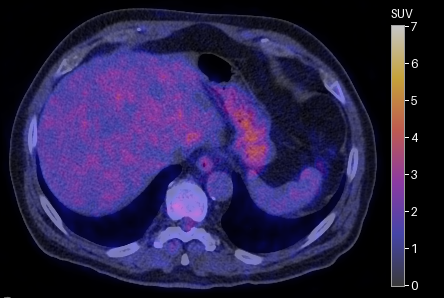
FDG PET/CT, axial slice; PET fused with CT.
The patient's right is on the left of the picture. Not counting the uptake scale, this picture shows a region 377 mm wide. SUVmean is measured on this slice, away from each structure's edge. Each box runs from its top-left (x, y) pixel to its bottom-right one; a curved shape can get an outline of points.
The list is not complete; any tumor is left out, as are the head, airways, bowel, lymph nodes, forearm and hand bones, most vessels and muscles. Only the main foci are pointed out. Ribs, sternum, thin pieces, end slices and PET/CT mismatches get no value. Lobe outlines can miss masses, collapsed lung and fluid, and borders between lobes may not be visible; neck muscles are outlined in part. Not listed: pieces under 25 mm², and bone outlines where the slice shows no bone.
Level of the lung bases and upper abdomen.
| Structure | Location | Uptake |
|---|---|---|
| liver | (38, 51) to (225, 214) | mean SUV 2.0 |
| lower lobe of the left lung | outline (233, 173) (239, 175) (253, 204) (267, 215) (284, 219) (303, 218) (319, 212) (334, 197) (343, 179) (343, 184) (334, 206) (305, 235) (274, 251) (249, 251) (235, 243) (223, 226) (223, 216) (233, 198) | mean SUV 0.5 |
| lower lobe of the right lung | outline (172, 165) (177, 165) (180, 171) (166, 185) (156, 214) (139, 237) (117, 246) (96, 243) (73, 231) (44, 194) (38, 177) (39, 168) (49, 192) (70, 212) (84, 218) (103, 218) (128, 207) (164, 168) | mean SUV 0.5 |
| spleen | (247, 167) to (320, 214) | mean SUV 1.6 |
| stomach with its contents | (198, 51) to (276, 166) | mean SUV 2.0; in or next to it: SUV up to 4.1 here |
| aorta | (206, 172) to (232, 201) | mean SUV 1.4 |
| IVC | (160, 148) to (186, 164) | mean SUV 1.1 |
| left paraspinal muscles | (190, 244) to (236, 272) | mean SUV 0.8 |
| right paraspinal muscles | (130, 242) to (180, 268) | mean SUV 1.1 |
| vertebrae (parts of two levels) | (167, 182) to (206, 221) and (153, 227) to (216, 251) and (181, 253) to (188, 264) | mean SUV 1.9 |
| right ribs | (56, 59) to (72, 75) and (29, 119) to (35, 154) and (41, 198) to (66, 234) and (107, 242) to (139, 255) | - |
| left ribs | (325, 81) to (345, 103) and (347, 148) to (357, 180) and (301, 213) to (333, 248) and (235, 250) to (260, 263) | - |